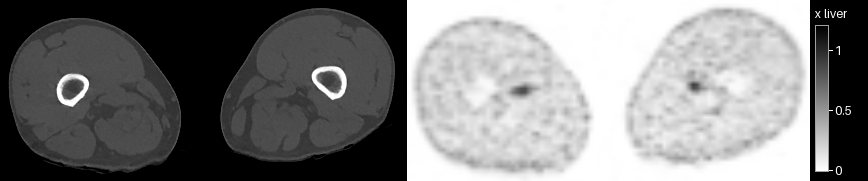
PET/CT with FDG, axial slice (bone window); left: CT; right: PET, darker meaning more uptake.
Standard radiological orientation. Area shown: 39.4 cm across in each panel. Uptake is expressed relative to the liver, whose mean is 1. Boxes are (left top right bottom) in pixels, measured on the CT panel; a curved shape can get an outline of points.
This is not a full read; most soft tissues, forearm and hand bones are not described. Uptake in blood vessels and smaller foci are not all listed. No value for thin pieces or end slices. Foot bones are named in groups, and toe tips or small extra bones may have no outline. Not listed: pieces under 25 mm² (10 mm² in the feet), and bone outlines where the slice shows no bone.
Thighs.
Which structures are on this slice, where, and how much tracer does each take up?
Left femur (311 63 347 99): mean uptake 0.1 times the liver's. Right femur, (56 71 89 107), mean uptake 0.1 times the liver's.